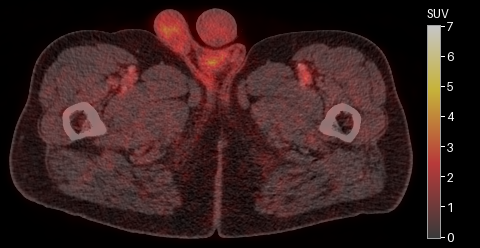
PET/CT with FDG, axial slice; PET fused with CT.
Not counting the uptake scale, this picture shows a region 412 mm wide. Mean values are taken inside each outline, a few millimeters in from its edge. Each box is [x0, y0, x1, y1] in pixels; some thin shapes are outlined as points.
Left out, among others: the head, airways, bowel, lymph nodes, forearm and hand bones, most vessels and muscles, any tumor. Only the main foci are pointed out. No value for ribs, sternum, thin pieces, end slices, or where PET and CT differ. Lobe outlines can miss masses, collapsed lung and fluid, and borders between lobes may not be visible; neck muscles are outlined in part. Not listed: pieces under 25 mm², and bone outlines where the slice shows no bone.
Upper thighs.
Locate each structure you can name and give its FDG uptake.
Structures:
- Left gluteus maximus: [263, 153, 379, 213]; SUVmean 0.5
- Right gluteus maximus: [54, 153, 176, 212]; SUVmean 0.5
- Left femur: [318, 103, 360, 141]; SUVmean 0.7
- Right femur: [62, 102, 107, 140]; SUVmean 0.8